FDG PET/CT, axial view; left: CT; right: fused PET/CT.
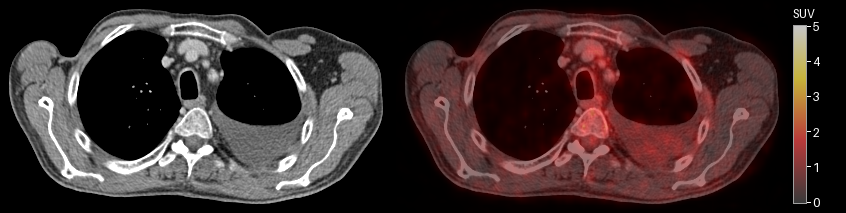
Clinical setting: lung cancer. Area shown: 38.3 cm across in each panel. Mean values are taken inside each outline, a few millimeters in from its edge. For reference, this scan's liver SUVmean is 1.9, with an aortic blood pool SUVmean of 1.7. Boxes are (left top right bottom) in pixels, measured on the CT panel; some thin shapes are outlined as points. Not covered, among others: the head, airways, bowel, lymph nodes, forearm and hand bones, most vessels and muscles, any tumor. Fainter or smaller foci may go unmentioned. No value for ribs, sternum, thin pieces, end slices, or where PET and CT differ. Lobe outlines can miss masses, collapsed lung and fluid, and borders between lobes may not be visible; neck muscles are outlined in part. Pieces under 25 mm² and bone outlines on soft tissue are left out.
Chest.
[{"structure": "upper lobe of the left lung", "location": "(218 49 300 124)", "uptake": "mean SUV 0.4, well below the liver"}, {"structure": "upper lobe of the right lung", "location": "(78 32 180 159)", "uptake": "mean SUV 0.3, well below the liver"}, {"structure": "left paraspinal muscles", "location": "(196 159 227 181)", "uptake": "mean SUV 0.6"}, {"structure": "right paraspinal muscles", "location": "(153 157 186 179)", "uptake": "mean SUV 0.6"}, {"structure": "left scapula", "location": "outline 342,108 349,109 352,115 350,118 343,119 337,125 334,146 329,154 311,170 309,182 305,185 288,183 277,188 277,185 281,181 290,181 301,177 313,164 325,156 332,144 337,115"}, {"structure": "right scapula", "location": "outline 42,97 52,101 51,131 68,161 77,170 98,174 101,179 91,175 67,177 62,173 64,160 49,133 49,113 39,104"}, {"structure": "sternum", "location": "(169 22 226 43)"}, {"structure": "vertebrae (parts of two levels)", "location": "(176 108 211 138) and (172 140 187 150) and (199 145 211 152) and (175 148 212 173) and (159 154 174 165)", "uptake": "mean SUV 1.6"}, {"structure": "right ribs", "location": "(101 25 129 45) and (68 74 78 104) and outline 174,130 161,156 152,164 127,173 113,170 108,165 110,162 132,162 146,156 and (76 131 90 152)"}, {"structure": "left ribs", "location": "(287 60 304 90) and (302 120 311 142) and (276 156 295 170)"}]